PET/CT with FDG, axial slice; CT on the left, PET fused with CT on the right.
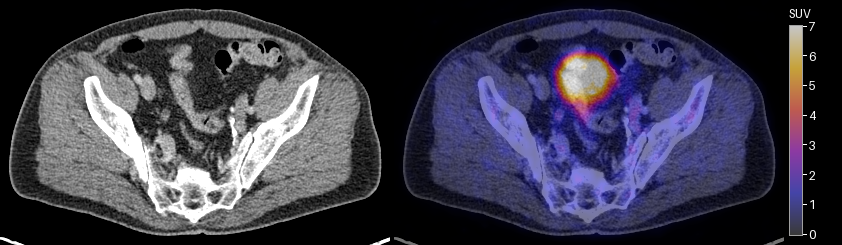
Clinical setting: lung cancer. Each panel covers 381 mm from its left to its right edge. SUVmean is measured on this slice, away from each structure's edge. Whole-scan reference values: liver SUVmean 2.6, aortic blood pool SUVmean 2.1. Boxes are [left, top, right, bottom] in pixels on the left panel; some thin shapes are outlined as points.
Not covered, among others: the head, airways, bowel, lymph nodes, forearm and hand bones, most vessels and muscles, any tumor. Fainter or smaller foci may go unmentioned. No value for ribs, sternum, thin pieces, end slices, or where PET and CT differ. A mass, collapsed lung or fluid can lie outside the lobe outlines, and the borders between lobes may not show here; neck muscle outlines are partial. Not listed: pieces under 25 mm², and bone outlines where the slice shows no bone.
Pelvic level.
| Structure | Location | Uptake |
|---|---|---|
| left iliac artery | [247, 106, 254, 113] | - |
| right iliac artery | [134, 74, 142, 82] | - |
| left iliac vein | [235, 96, 246, 118] | - |
| right iliac vein | [140, 77, 154, 99] | SUVmean 0.8, well below the liver |
| left gluteus maximus | outline 335,170 342,171 343,178 330,189 275,204 251,218 240,219 235,215 244,199 272,185 | SUVmean 0.5 |
| right gluteus maximus | [40, 151, 154, 221] | SUVmean 0.5 |
| left gluteus medius | [269, 85, 354, 176] | SUVmean 0.8 |
| right gluteus medius | [41, 77, 114, 164] | SUVmean 0.7 |
| left gluteus minimus | outline 321,82 337,85 322,124 308,138 286,144 289,137 308,122 315,91 | SUVmean 0.8 |
| right gluteus minimus | outline 67,73 76,74 86,113 113,145 87,135 75,122 67,104 | SUVmean 0.8 |
| left iliopsoas | [255, 63, 313, 118] | SUVmean 0.8 |
| right iliopsoas | [81, 57, 136, 109] | SUVmean 0.7 |
| left ilium | outline 314,76 317,76 317,82 305,124 280,143 250,186 243,187 241,165 251,149 258,126 287,110 298,88 | SUVmean 1.3 |
| right ilium | outline 92,76 99,80 106,98 130,116 142,145 146,179 141,178 134,159 123,152 90,115 84,80 | SUVmean 1.2 |
| sacrum | outline 247,134 251,136 251,141 243,154 239,170 237,171 242,187 240,188 240,196 234,202 231,209 220,207 219,209 211,210 210,212 204,213 196,221 191,221 190,218 174,212 173,210 166,210 165,215 158,212 155,203 149,195 149,166 147,165 146,151 144,148 150,150 148,151 148,159 150,160 148,164 151,165 150,169 154,171 154,175 157,179 159,177 164,182 174,182 177,179 180,168 194,168 195,170 208,173 208,178 217,187 231,179 232,170 227,162 237,153 241,140 | SUVmean 1.1 |
Further areas of uptake in the abdomen or pelvis: [163, 54, 219, 103]; peak above SUV 7, the top of the scale.